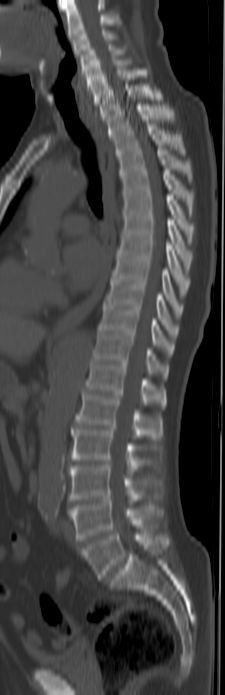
Sagittal CT following the curve of the spine, bone window.
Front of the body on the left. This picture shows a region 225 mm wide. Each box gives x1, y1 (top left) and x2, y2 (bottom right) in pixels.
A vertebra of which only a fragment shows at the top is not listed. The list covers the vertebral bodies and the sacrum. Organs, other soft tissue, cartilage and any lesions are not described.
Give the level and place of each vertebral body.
C2: x1=64 y1=0 x2=83 y2=39 (only partly shown). The C3 vertebra is at x1=73 y1=35 x2=89 y2=50. The C4 vertebra is at x1=81 y1=50 x2=96 y2=65. C5: x1=86 y1=65 x2=102 y2=79. C6 at x1=90 y1=80 x2=107 y2=96. C7: x1=100 y1=95 x2=119 y2=111. T1: x1=107 y1=110 x2=128 y2=131. T2 at x1=115 y1=133 x2=137 y2=149. The T3 vertebra is at x1=120 y1=150 x2=143 y2=170. T4 at x1=122 y1=174 x2=148 y2=194. The T5 vertebra is at x1=124 y1=194 x2=151 y2=214. T6 at x1=124 y1=215 x2=153 y2=234. T7 at x1=121 y1=238 x2=152 y2=259. The T8 vertebra is at x1=114 y1=255 x2=149 y2=284. The T9 vertebra is at x1=109 y1=284 x2=143 y2=306. The T10 vertebra is at x1=101 y1=305 x2=138 y2=334. T11: x1=94 y1=335 x2=133 y2=360. The T12 vertebra is at x1=86 y1=365 x2=125 y2=394. L1: x1=77 y1=395 x2=117 y2=424. L2 at x1=73 y1=430 x2=111 y2=459. L3 at x1=71 y1=465 x2=109 y2=499. L4 at x1=73 y1=504 x2=111 y2=539. L5 at x1=86 y1=535 x2=123 y2=579. The sacrum and coccyx are at x1=110 y1=555 x2=195 y2=684.